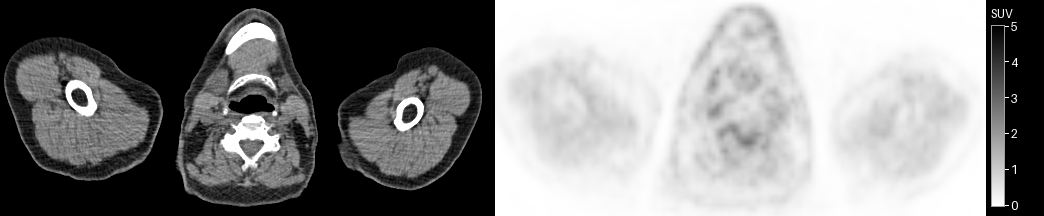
FDG PET/CT, transverse slice; CT on the left, PET in inverted gray scale on the right.
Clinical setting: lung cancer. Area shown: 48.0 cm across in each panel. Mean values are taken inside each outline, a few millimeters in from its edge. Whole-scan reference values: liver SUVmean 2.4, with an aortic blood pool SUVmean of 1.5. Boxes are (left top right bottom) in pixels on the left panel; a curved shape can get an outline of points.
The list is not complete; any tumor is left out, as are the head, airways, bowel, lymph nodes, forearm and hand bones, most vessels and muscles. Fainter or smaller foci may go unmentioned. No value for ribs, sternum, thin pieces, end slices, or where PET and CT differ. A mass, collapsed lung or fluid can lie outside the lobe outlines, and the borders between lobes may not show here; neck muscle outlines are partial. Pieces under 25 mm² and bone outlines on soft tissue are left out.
Level of the middle cervical spine.
On this slice:
Left deep back muscles (part): (258 158 273 174)
Right deep back muscles (part): (220 165 228 171)
Left humerus: (394 97 423 131); SUVmean about 0.6
Right humerus: (66 80 96 116); SUVmean about 0.6
Cervical vertebrae (parts of two levels): (243 115 260 122) and outline 262,123 268,127 270,136 279,136 279,147 262,152 256,158 255,167 250,165 244,169 244,158 227,149 221,141 226,134 236,132 234,126 241,124 252,131; SUVmean about 1.4